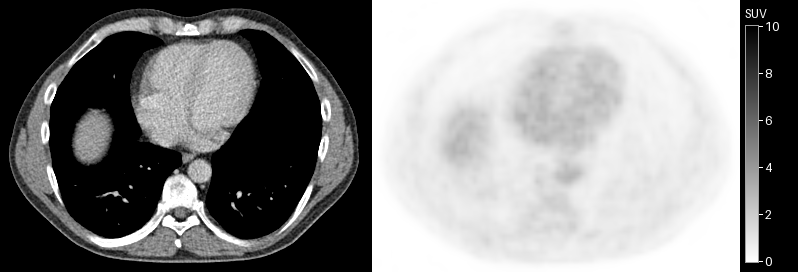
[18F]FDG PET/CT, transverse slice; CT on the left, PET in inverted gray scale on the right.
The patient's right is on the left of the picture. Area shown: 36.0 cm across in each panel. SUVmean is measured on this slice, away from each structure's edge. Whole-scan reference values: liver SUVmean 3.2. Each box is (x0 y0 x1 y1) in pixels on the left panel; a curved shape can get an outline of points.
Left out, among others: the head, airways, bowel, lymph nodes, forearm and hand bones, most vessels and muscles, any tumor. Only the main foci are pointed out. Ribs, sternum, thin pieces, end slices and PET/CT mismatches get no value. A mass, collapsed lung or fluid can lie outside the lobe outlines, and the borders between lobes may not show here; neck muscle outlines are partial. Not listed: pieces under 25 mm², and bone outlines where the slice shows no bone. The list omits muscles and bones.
Level of the lung bases and upper abdomen.
Structures:
Liver: (77 116 106 157)
Left lower lobe: (207 107 321 238); SUVmean 0.8, well below the liver
Right lower lobe: (50 110 181 237); SUVmean 0.9, well below the liver
Right middle lobe: (51 32 161 115); SUVmean 0.4, well below the liver
Left upper lobe: (236 30 320 131); SUVmean 0.5, well below the liver
Myocardium: outline 214,41 232,41 243,47 257,72 257,89 246,117 226,132 219,129 241,106 248,78 244,59 229,47 218,47 207,59 203,86 193,107 193,120 185,111 194,62; SUVmean 1.6, below the liver
Left atrium: (190 122 215 148); SUVmean 2.4, below the liver
Right atrium: (134 95 186 146); SUVmean 2.5, below the liver
Left ventricle: (194 48 247 129); SUVmean 2.2, below the liver
Right ventricle: (144 41 210 111); SUVmean 2.0, below the liver
Aorta: (187 159 212 183); SUVmean 2.4, below the liver